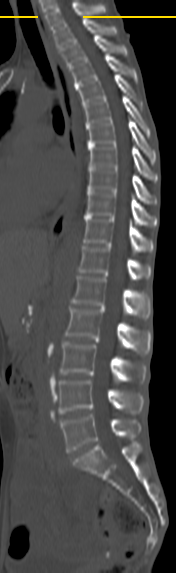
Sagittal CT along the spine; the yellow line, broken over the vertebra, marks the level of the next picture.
The line runs through the body of T1.
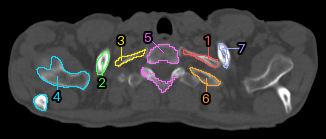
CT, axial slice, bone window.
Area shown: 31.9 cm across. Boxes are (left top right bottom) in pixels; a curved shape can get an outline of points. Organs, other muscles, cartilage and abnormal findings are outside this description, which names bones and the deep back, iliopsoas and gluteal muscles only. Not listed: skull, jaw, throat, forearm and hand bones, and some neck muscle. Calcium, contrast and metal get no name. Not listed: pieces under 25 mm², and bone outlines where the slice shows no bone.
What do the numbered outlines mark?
1: left rib 1
2: right clavicle
3: right rib 1
4: right scapula
5: T1
6: left rib 2
7: left clavicle
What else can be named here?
Part of T2: (172 67 197 86) and (129 73 143 86) and (144 67 152 72)
Right rib 2: (118 74 128 80)
Right humerus: (36 54 51 68)
Left scapula: (243 54 293 112)
Left paraspinal muscles: (167 84 197 108)
Right paraspinal muscles: (130 83 157 106)